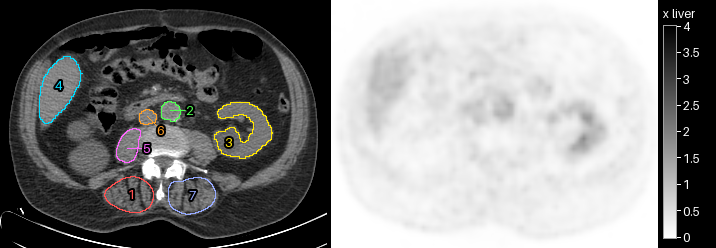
FDG PET/CT, axial view; left: CT; right: PET, darker meaning more uptake.
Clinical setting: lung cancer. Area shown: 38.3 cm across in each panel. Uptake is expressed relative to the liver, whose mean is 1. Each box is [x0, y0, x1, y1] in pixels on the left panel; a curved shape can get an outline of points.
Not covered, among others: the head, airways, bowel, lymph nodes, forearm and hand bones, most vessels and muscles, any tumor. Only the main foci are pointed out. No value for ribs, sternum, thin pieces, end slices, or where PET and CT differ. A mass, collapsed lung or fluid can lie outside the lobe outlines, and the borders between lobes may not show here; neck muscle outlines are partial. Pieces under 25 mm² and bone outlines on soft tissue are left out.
The slice passes through the abdomen.
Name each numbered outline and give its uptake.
1: right deep back muscles, mean uptake 0.3 times the liver's
2: aorta, mean uptake 1.1 times the liver's
3: left kidney, mean uptake 0.9 times the liver's
4: liver, mean uptake on this slice 0.9 times the whole liver's mean
5: right psoas, mean uptake 0.3 times the liver's
6: inferior vena cava, mean uptake 0.8 times the liver's
7: left deep back muscles, mean uptake 0.3 times the liver's
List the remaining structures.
Right kidney: [79, 142, 103, 165]
Left psoas: [189, 132, 213, 163]; mean uptake 0.3 times the liver's
Vertebrae (parts of two levels): [142, 151, 162, 177] and [173, 160, 186, 178] and [149, 164, 159, 177] and [165, 166, 178, 177] and [198, 168, 206, 172] and [156, 185, 163, 199]